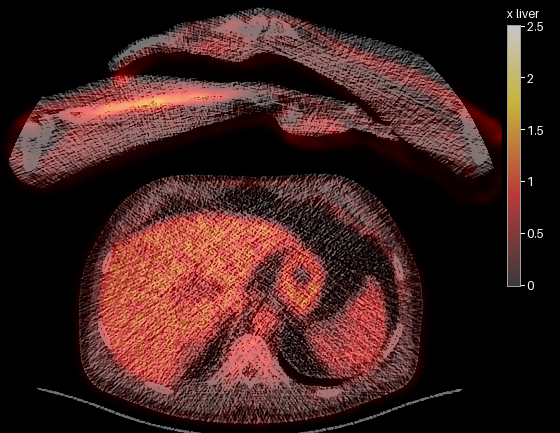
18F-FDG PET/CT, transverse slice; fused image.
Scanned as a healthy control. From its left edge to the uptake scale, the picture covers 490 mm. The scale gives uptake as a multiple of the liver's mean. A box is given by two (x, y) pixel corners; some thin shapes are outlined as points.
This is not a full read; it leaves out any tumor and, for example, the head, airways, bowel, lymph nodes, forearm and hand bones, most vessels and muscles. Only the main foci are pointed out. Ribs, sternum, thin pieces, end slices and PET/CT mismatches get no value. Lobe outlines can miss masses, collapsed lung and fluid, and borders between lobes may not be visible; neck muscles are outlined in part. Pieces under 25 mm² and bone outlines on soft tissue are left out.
Level of the lung bases and upper abdomen.
| Structure | Location | Uptake |
|---|---|---|
| right adrenal | (215, 319)-(225, 338) | - |
| liver | (104, 210)-(303, 377) | mean uptake on this slice 1.0 times the whole liver's mean |
| lower lobe of the left lung | outline (279, 349) (296, 370) (306, 375) (349, 378) (337, 385) (302, 383) (284, 369) (279, 360) | - |
| spleen | (304, 276)-(386, 372) | about 0.7 x liver |
| stomach with its contents | (269, 246)-(326, 318) | about 0.8 x liver |
| aorta | (253, 312)-(277, 332) | about 0.8 x liver |
| IVC | (221, 303)-(235, 314) | - |
| left paraspinal muscles | (254, 387)-(308, 409) | about 0.2 x liver |
| right paraspinal muscles | (185, 384)-(245, 407) | about 0.2 x liver |
| left humerus | (469, 130)-(486, 163) | about 0.1 x liver |
| right humerus | (21, 120)-(43, 170) | about 0.2 x liver |
| vertebra | (222, 335)-(276, 387) | about 0.8 x liver |
| right ribs | (103, 253)-(110, 272) and (98, 322)-(110, 346) and (207, 363)-(229, 384) and (146, 382)-(171, 394) | - |
| left ribs | (394, 256)-(402, 278) and (385, 324)-(402, 357) and (270, 360)-(289, 383) and (317, 388)-(342, 397) | - |